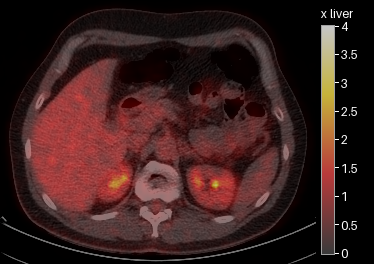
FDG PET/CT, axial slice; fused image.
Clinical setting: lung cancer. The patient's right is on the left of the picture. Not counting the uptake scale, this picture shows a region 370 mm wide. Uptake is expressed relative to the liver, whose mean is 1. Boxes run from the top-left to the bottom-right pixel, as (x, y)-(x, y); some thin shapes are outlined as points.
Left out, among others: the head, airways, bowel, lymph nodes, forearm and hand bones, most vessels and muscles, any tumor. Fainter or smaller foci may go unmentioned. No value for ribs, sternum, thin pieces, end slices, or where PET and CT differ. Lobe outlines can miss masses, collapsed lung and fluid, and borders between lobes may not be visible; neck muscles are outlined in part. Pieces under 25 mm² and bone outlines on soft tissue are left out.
Abdomen.
On this slice:
Left adrenal gland: (183, 146)-(198, 158)
Right adrenal gland: (125, 149)-(138, 160)
Left kidney: (186, 164)-(234, 209); mean uptake 1.2 times the liver's
Right kidney: (98, 165)-(131, 201); mean uptake 1.9 times the liver's
Liver: (32, 59)-(127, 210); mean uptake on this slice 1.0 times the whole liver's mean
Pancreas: (140, 99)-(177, 127); mean uptake 0.7 times the liver's
Spleen: (233, 147)-(277, 210); mean uptake 0.6 times the liver's
Stomach: (134, 87)-(165, 104); mean uptake 0.4 times the liver's
Aorta: (154, 137)-(175, 159); mean uptake 0.8 times the liver's
Inferior vena cava: (127, 133)-(148, 148); mean uptake 0.8 times the liver's
Portal and splenic vein: (127, 117)-(149, 128) and (171, 115)-(175, 119)
Left deep back muscles: (160, 216)-(219, 242); mean uptake 0.2 times the liver's
Right deep back muscles: (82, 215)-(149, 238); mean uptake 0.3 times the liver's
Vertebrae (parts of two levels): (147, 162)-(176, 176) and (135, 183)-(177, 201) and (140, 207)-(146, 214) and (166, 210)-(170, 216) and (143, 212)-(167, 236)
Right ribs: (36, 94)-(43, 108) and (26, 139)-(29, 157) and (43, 194)-(55, 209) and (91, 212)-(118, 219)
Left ribs: (275, 108)-(283, 120) and (283, 145)-(287, 158) and (255, 192)-(268, 206) and (213, 216)-(233, 222)
Increased uptake in or close to the left kidney lies at (212, 181)-(218, 187); peak uptake 3.2 times the liver's mean. Increased uptake in or close to the right kidney lies at (110, 175)-(126, 187); peak uptake 2.6 times the liver's mean.